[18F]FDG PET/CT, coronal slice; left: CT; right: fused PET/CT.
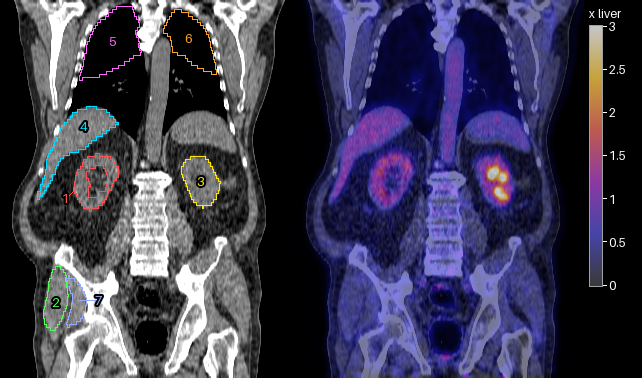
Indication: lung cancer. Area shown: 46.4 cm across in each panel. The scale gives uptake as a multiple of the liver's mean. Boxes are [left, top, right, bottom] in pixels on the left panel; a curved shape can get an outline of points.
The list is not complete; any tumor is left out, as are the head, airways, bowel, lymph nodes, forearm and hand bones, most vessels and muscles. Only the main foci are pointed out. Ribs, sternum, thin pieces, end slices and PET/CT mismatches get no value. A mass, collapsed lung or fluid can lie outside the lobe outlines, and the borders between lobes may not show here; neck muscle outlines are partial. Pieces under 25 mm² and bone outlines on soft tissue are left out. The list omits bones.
The plane lies in the back part of the trunk.
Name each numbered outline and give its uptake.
1: right kidney, mean uptake 1.1 times the liver's
2: right gluteus medius, mean uptake 0.4 times the liver's
3: left kidney, mean uptake 1.9 times the liver's
4: liver, mean uptake on this slice 1.0 times the whole liver's mean
5: right upper lobe, mean uptake 0.3 times the liver's
6: left upper lobe, mean uptake 0.2 times the liver's
7: right gluteus minimus, mean uptake 0.5 times the liver's
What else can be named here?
Left lower lobe: [163, 53, 226, 133]; mean uptake 0.3 times the liver's
Right lower lobe: [69, 53, 145, 136]; mean uptake 0.3 times the liver's
Spleen: [171, 112, 236, 152]; mean uptake 0.7 times the liver's
Aorta: [144, 37, 170, 161]; mean uptake 0.8 times the liver's
Left gluteus medius: [214, 247, 247, 324]; mean uptake 0.4 times the liver's
Left gluteus minimus: [205, 281, 222, 324]
Left psoas: [166, 187, 191, 255]; mean uptake 0.3 times the liver's
Left iliopsoas: [190, 253, 211, 271]; mean uptake 0.4 times the liver's
Right iliopsoas: outline 122,203 129,203 132,212 130,222 132,230 127,249 121,258 114,262 106,277 103,280 99,280 98,283 94,283 88,277 83,277 78,266 84,266 85,269 95,269 96,266 102,266 103,262 107,261 108,241 111,240 118,224; mean uptake 0.3 times the liver's
On PET there is increased uptake at [193, 166, 213, 183] and [200, 187, 213, 199], in or next to the left kidney (highest among them: peak over 3 x liver, where the scale ends).